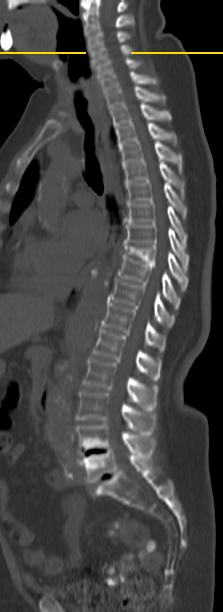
The yellow line on this side view shows where the following axial slice lies.
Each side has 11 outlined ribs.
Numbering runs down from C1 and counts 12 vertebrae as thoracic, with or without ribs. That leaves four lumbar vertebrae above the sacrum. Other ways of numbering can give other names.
The slice is at C4.
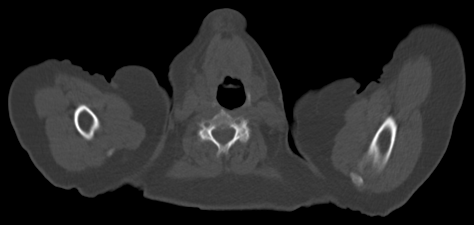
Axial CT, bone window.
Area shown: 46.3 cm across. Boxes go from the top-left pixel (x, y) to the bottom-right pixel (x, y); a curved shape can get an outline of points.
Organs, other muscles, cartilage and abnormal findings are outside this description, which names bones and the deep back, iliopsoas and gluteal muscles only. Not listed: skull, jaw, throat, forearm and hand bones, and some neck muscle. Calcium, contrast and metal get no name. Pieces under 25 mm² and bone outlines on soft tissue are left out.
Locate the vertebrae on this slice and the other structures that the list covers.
C4 vertebra: (199, 110) to (249, 156). Left humerus: (358, 116) to (396, 172). Right humerus at (74, 104) to (100, 140). Left scapula at (352, 174) to (362, 186).